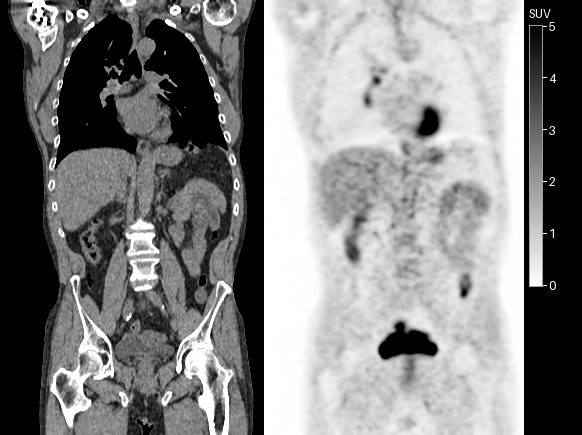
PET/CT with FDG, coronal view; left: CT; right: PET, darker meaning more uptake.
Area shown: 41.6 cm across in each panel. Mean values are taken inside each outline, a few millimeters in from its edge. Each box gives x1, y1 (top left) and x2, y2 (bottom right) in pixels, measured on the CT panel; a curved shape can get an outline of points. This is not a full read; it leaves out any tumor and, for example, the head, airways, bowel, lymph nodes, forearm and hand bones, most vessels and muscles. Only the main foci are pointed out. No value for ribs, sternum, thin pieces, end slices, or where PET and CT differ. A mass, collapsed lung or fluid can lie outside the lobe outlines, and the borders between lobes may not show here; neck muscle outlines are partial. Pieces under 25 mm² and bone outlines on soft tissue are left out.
The plane lies in the middle of the trunk.
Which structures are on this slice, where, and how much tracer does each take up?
Anatomy and uptake:
Right adrenal gland: x1=112 y1=199 x2=117 y2=200
Urinary bladder: x1=162 y1=345 x2=172 y2=353
Liver: x1=56 y1=148 x2=116 y2=230 and x1=124 y1=156 x2=131 y2=173; SUVmean 2.0
Left lower lobe: x1=167 y1=99 x2=220 y2=145; SUVmean 0.5
Right lower lobe: x1=56 y1=101 x2=135 y2=162; SUVmean 0.6
Right middle lobe: x1=57 y1=90 x2=108 y2=119; SUVmean 0.5
Left upper lobe: x1=145 y1=21 x2=215 y2=102 and x1=215 y1=129 x2=224 y2=145; SUVmean 0.5
Right upper lobe: x1=60 y1=15 x2=131 y2=95; SUVmean 0.6
Pancreas: x1=161 y1=169 x2=170 y2=175
Stomach: x1=155 y1=146 x2=181 y2=166; SUVmean 2.5
Myocardium: x1=153 y1=111 x2=171 y2=138; above SUV 5, the top of the scale
Left atrium: x1=120 y1=96 x2=157 y2=132; SUVmean 1.4
Aorta: x1=136 y1=156 x2=154 y2=211 and x1=139 y1=39 x2=155 y2=53; SUVmean 1.8
Left iliac vein: x1=145 y1=289 x2=161 y2=306 and x1=170 y1=319 x2=175 y2=329; SUVmean 1.2
Right iliac vein: x1=122 y1=298 x2=131 y2=316
Inferior vena cava: x1=113 y1=148 x2=128 y2=200 and x1=125 y1=129 x2=130 y2=134; SUVmean 1.7
Pulmonary artery: x1=105 y1=84 x2=128 y2=95 and x1=145 y1=71 x2=156 y2=81; SUVmean 1.1
Left gluteus medius: x1=222 y1=296 x2=238 y2=357; SUVmean 1.2
Right gluteus medius: x1=50 y1=287 x2=72 y2=368; SUVmean 1.0
Left gluteus minimus: x1=212 y1=311 x2=227 y2=361; SUVmean 1.1
Right gluteus minimus: x1=62 y1=304 x2=81 y2=366; SUVmean 1.1
Left iliopsoas: outline 162,242 171,251 180,268 184,305 187,311 189,309 202,311 208,301 209,294 213,289 214,291 212,305 207,314 188,335 178,335 176,322 162,288; SUVmean 0.9
Right iliopsoas: x1=80 y1=242 x2=126 y2=331; SUVmean 0.9
Left ilium and acetabulum: outline 220,279 229,287 230,291 224,294 210,324 208,338 210,339 211,350 193,351 186,357 183,355 180,360 181,370 176,372 176,352 178,347 182,339 194,332 195,328 208,314 213,305 216,285; SUVmean 1.0
Left inferior pubic (ischiopubic) ramus and ischium: x1=162 y1=390 x2=171 y2=406; SUVmean 1.2
Left acetabulum: x1=184 y1=369 x2=189 y2=374
Right ilium and acetabulum: outline 71,276 78,276 77,295 81,308 84,309 90,320 102,330 102,333 108,339 113,367 112,376 104,376 103,378 98,376 99,369 106,363 103,357 99,359 94,353 81,353 79,351 84,338 84,326 82,325 82,319 74,297 73,285 70,282; SUVmean 0.9
Right inferior pubic (ischiopubic) ramus and ischium: x1=120 y1=392 x2=128 y2=406
Left clavicle: x1=170 y1=6 x2=180 y2=14
Right clavicle: x1=77 y1=9 x2=87 y2=20; SUVmean 0.7
Left femur: x1=185 y1=349 x2=232 y2=434; SUVmean 0.6
Right femur: x1=51 y1=351 x2=102 y2=426; SUVmean 0.6
Left humerus: x1=203 y1=0 x2=235 y2=25; SUVmean 0.5
Right humerus: x1=27 y1=0 x2=56 y2=33; SUVmean 0.8
Left scapula: x1=191 y1=4 x2=199 y2=12
Right scapula: x1=38 y1=22 x2=56 y2=50 and x1=66 y1=11 x2=72 y2=21; SUVmean 1.2
Vertebrae (parts of five levels): x1=120 y1=0 x2=135 y2=5 and x1=132 y1=219 x2=152 y2=228 and x1=127 y1=232 x2=158 y2=254 and x1=129 y1=259 x2=158 y2=278 and x1=135 y1=285 x2=149 y2=290; SUVmean 1.8
Right ribs: x1=84 y1=22 x2=93 y2=31 and x1=71 y1=39 x2=80 y2=46 and x1=64 y1=58 x2=69 y2=66 and x1=57 y1=81 x2=62 y2=89 and x1=52 y1=99 x2=58 y2=108 and x1=52 y1=116 x2=57 y2=125 and x1=54 y1=135 x2=59 y2=145 and x1=49 y1=157 x2=55 y2=170 and x1=48 y1=180 x2=53 y2=188 and x1=52 y1=202 x2=55 y2=209 and x1=58 y1=229 x2=63 y2=235
Left ribs: x1=165 y1=21 x2=175 y2=27 and x1=185 y1=34 x2=192 y2=40 and x1=199 y1=54 x2=205 y2=63 and x1=209 y1=77 x2=214 y2=85 and x1=213 y1=94 x2=219 y2=102 and x1=219 y1=114 x2=224 y2=123 and x1=223 y1=131 x2=229 y2=141 and x1=229 y1=154 x2=235 y2=164 and x1=234 y1=178 x2=238 y2=188 and x1=234 y1=202 x2=236 y2=215
On PET there is increased uptake at x1=115 y1=322 x2=172 y2=357, in or next to the urinary bladder (peak above SUV 5, the top of the scale).
Focal uptake in the chest, right of the midline, next to the right upper lobe, at x1=109 y1=77 x2=116 y2=81: peak SUV 4.6 in this picture. There is a focus of increased uptake in the right lung field, in or next to the right middle lobe (peak SUV 4.1 in this picture), at x1=100 y1=96 x2=106 y2=104.
There is also increased uptake at x1=197 y1=289 x2=202 y2=295 (peak above SUV 5, the top of the scale), outside the named organs.